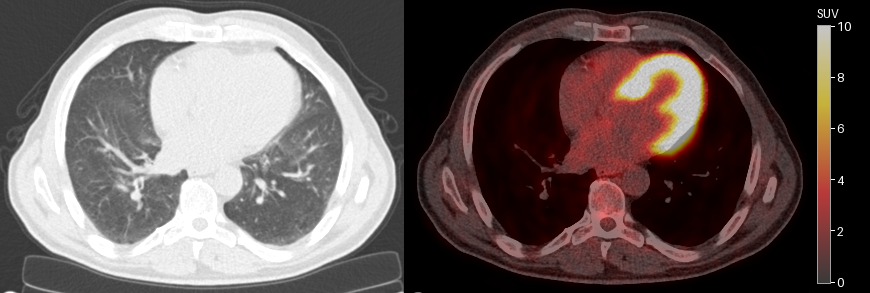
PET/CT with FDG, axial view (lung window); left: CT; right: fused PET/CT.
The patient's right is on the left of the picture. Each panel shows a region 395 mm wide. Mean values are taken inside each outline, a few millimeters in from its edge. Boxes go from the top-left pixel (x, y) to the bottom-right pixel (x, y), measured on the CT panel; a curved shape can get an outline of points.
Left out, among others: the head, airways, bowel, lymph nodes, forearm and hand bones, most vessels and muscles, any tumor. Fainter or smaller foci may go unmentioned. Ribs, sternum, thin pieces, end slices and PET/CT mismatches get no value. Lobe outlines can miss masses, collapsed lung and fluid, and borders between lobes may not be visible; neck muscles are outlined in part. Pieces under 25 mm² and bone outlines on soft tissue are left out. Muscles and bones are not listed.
The slice passes through the chest.
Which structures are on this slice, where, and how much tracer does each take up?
Left lower lobe, (224, 110) to (341, 245), SUVmean about 0.5. The right lower lobe is at (65, 93) to (180, 243) and (154, 140) to (159, 145), SUVmean about 0.6. Right middle lobe outline (139, 40) (192, 43) (168, 55) (160, 65) (154, 63) (150, 70) (145, 97) (151, 130) (149, 139) (131, 128) (122, 114) (127, 98) (125, 92) (116, 108) (86, 92) (76, 94) (77, 86) (90, 69) (117, 47): SUVmean about 0.5. Left upper lobe outline (274, 47) (281, 47) (320, 81) (335, 109) (314, 112) (296, 122) (304, 98) (303, 75) (288, 56): SUVmean about 0.6. Myocardium, outline (261, 53) (278, 56) (292, 70) (293, 103) (289, 119) (272, 139) (263, 145) (247, 148) (242, 141) (260, 135) (281, 112) (284, 84) (279, 70) (267, 62) (256, 63) (244, 73) (232, 97) (226, 100) (207, 98) (237, 67), over SUV 10, where the scale ends. The left atrium is at (167, 121) to (240, 168), SUVmean about 2.0. Right atrium (148, 70) to (190, 131): SUVmean about 1.9. The left ventricle is at (204, 63) to (283, 142), SUVmean about 4.7. Right ventricle (177, 49) to (253, 99): SUVmean about 3.1. The aorta is at (214, 166) to (241, 196), SUVmean about 1.3.